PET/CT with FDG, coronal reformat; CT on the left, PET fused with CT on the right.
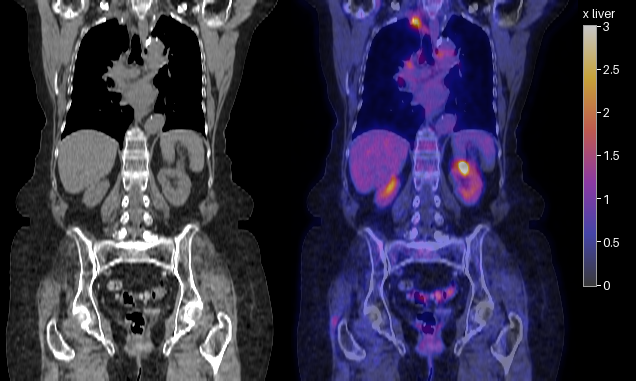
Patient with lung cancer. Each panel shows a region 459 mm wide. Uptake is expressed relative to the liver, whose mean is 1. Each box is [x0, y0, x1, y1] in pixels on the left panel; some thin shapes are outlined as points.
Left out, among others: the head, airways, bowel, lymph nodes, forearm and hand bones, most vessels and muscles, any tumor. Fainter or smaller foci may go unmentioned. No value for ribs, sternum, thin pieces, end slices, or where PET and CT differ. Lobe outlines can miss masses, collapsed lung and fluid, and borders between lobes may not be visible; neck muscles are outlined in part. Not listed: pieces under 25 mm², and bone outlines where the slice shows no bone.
The plane lies in the middle of the trunk.
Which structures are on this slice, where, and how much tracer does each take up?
Anatomy and uptake:
Left kidney: [157, 169, 191, 205]; mean uptake 1.3 times the liver's
Right kidney: [83, 181, 109, 208]; mean uptake 1.6 times the liver's
Liver: [57, 131, 118, 193]; here 1.0 times the whole liver's mean
Left lower lobe: [155, 84, 204, 133]; mean uptake 0.3 times the liver's
Right lower lobe: [62, 91, 132, 146]; mean uptake 0.4 times the liver's
Right middle lobe: [72, 75, 112, 105]; mean uptake 0.3 times the liver's
Left upper lobe: [152, 16, 201, 93]; mean uptake 0.3 times the liver's
Right upper lobe: [75, 19, 128, 77]; mean uptake 0.3 times the liver's
Spleen: [160, 131, 204, 171] and [177, 162, 179, 168]; mean uptake 0.8 times the liver's
Left atrium: [124, 81, 151, 108]; mean uptake 0.8 times the liver's
Aorta: [143, 112, 164, 133] and [149, 41, 163, 52]; mean uptake 0.8 times the liver's
Pulmonary artery: [112, 66, 138, 80] and [148, 56, 162, 68]; mean uptake 0.8 times the liver's
Left gluteus maximus: [228, 297, 230, 302]
Right gluteus maximus: [42, 281, 56, 318]
Left gluteus medius: [193, 234, 230, 311]; mean uptake 0.4 times the liver's
Right gluteus medius: [53, 237, 74, 286] and [52, 294, 58, 305]; mean uptake 0.3 times the liver's
Left gluteus minimus: outline 195,272 195,274 197,275 197,280 200,289 204,290 206,299 202,299 202,297 198,293 198,287 196,286 194,280
Right gluteus minimus: [73, 275, 77, 289] and [67, 300, 71, 311]
Left psoas: [150, 178, 168, 218]; mean uptake 0.4 times the liver's
Right psoas: [100, 175, 120, 221]; mean uptake 0.5 times the liver's
Left ilium, acetabulum and ischium: [163, 225, 201, 355]; mean uptake 0.4 times the liver's
Right ilium, acetabulum and ischium: outline 72,228 78,228 85,239 90,240 96,265 96,274 91,284 91,296 99,315 102,336 105,340 110,340 112,344 114,350 112,355 110,355 101,339 97,339 93,333 83,330 80,319 77,318 73,311 73,303 78,293 81,262 75,237 71,233 67,233; mean uptake 0.4 times the liver's
Sacrum: [94, 237, 173, 271]; mean uptake 0.7 times the liver's
Left clavicle: [178, 6, 186, 11]
Right clavicle: [101, 3, 107, 8]
Left femur: [201, 312, 231, 374] and [187, 303, 202, 321]; mean uptake 0.3 times the liver's
Right femur: [47, 322, 74, 361] and [73, 312, 84, 324]; mean uptake 0.3 times the liver's
Left humerus: [202, 0, 230, 27]; mean uptake 0.2 times the liver's
Right humerus: [53, 0, 83, 18]; mean uptake 0.3 times the liver's
Left scapula: [195, 6, 198, 11]
Right scapula: [56, 87, 57, 93]
Vertebrae (parts of 9 levels): [131, 0, 151, 8] and [136, 9, 145, 18] and [128, 128, 142, 136] and [124, 137, 147, 155] and [122, 156, 148, 174] and [123, 175, 147, 189] and [122, 197, 128, 205] and [143, 197, 148, 205] and [120, 212, 128, 224] and [143, 212, 151, 224] and [113, 228, 126, 236] and [143, 231, 156, 239] and [128, 240, 140, 243]; mean uptake 0.9 times the liver's
Right ribs: [96, 16, 104, 24] and [81, 28, 86, 36] and [75, 44, 79, 49] and [70, 66, 73, 71] and [68, 78, 71, 83] and [68, 87, 71, 93] and [67, 100, 70, 108] and [61, 122, 64, 130] and [55, 150, 57, 155]
Left ribs: [171, 12, 181, 21] and [191, 28, 197, 33] and [199, 41, 201, 46] and [201, 53, 204, 58] and [202, 66, 205, 71] and [202, 78, 205, 83] and [202, 87, 205, 96] and [202, 103, 205, 111] and [205, 125, 207, 133] and [207, 150, 210, 155] and [209, 178, 211, 186]
Increased uptake in or close to the left kidney lies at [166, 162, 178, 174]; peak above 3 times the liver's mean, the top of the scale. On PET there is increased uptake at [96, 178, 102, 193], in or next to the right kidney (peak uptake 2.4 times the liver's mean).
A focus of increased uptake lies in the lower neck or upper chest, right of the midline, at [119, 16, 134, 30]; peak uptake 2.8 times the liver's mean. There is a focus of increased uptake in the chest, right of the midline, next to the pulmonary artery (peak uptake 1.7 times the liver's mean), at [116, 62, 120, 65].